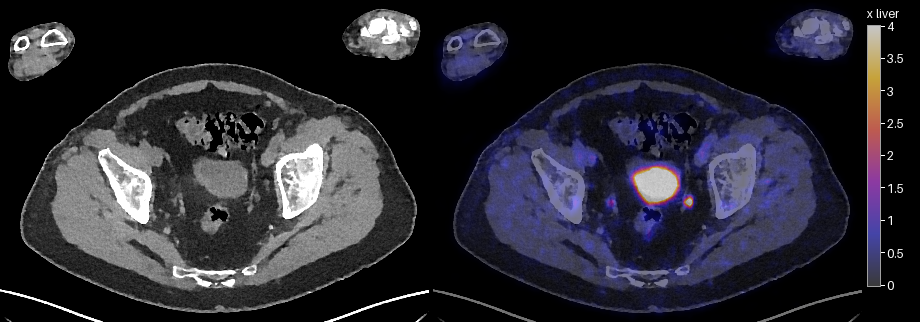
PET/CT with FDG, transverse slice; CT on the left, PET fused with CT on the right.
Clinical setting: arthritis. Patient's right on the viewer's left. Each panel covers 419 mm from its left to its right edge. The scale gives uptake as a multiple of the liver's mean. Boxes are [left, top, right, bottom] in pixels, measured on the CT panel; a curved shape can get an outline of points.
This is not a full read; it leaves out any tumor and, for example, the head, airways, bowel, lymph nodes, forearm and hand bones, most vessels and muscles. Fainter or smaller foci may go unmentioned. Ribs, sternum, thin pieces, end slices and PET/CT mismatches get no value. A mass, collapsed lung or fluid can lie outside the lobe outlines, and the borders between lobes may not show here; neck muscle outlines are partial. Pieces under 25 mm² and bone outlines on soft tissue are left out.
The slice passes through the pelvis.
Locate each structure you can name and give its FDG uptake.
Anatomy and uptake:
- Bladder: [194, 159, 245, 197]; peak above the display maximum of 4 x liver
- Left external iliac or femoral artery: [270, 131, 285, 147]
- Right external iliac artery: [139, 139, 149, 152]
- Left external iliac or femoral vein: [261, 145, 275, 164]
- Right external iliac vein: [150, 147, 161, 166]
- Left gluteus maximus: outline 376,205 371,226 362,236 309,259 280,278 262,279 259,276 261,268 299,234 336,217; about 0.3 x liver
- Right gluteus maximus: outline 61,219 95,228 131,245 168,268 174,281 161,283 145,273 119,266 84,249 65,235; about 0.3 x liver
- Left gluteus medius: [310, 150, 377, 219]; about 0.4 x liver
- Right gluteus medius: [56, 163, 108, 227] and [115, 223, 131, 236]; about 0.4 x liver
- Left gluteus minimus: outline 338,145 345,150 345,170 325,206 309,213 318,201; about 0.4 x liver
- Right gluteus minimus: outline 84,154 94,157 104,186 117,200 123,215 105,207 87,186 81,167; about 0.4 x liver
- Left iliopsoas muscle: [281, 120, 332, 152]; about 0.4 x liver
- Right iliopsoas muscle: [93, 133, 148, 169]; about 0.3 x liver
- Left iliac bone and acetabulum: [276, 144, 322, 218]; about 0.3 x liver
- Right iliac bone: [98, 147, 152, 223]; about 0.4 x liver
- Sacrum: [173, 267, 235, 286] and [242, 265, 256, 274]; about 0.2 x liver
There is increased uptake at [251, 196, 259, 207] (peak above the display maximum of 4 x liver).